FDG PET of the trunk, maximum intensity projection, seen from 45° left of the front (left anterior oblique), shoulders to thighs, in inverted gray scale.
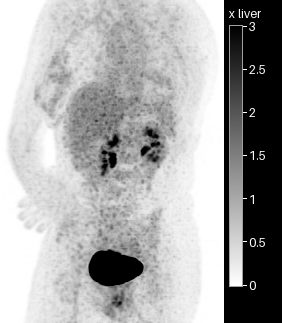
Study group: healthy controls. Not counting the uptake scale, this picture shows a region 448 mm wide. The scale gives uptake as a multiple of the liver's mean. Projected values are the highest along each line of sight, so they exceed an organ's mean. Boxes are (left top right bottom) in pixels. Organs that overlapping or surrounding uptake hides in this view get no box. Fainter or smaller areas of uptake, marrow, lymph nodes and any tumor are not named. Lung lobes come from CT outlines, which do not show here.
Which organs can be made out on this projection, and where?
Liver, (63 82 140 176), around 1.3 on the scale as projected. The spleen is at (139 91 177 139), around 1.1 on the scale as projected. The left kidney is at (134 118 167 170), peak above the display maximum of 3 x liver. Right kidney, (92 128 126 181), peak above the display maximum of 3 x liver. Bladder (87 251 144 288): peak above the display maximum of 3 x liver.
Further areas of uptake project over the abdomen or pelvis at (111 294 122 307), (91 249 108 257) and (106 248 121 254); highest among them: peak above the display maximum of 3 x liver.